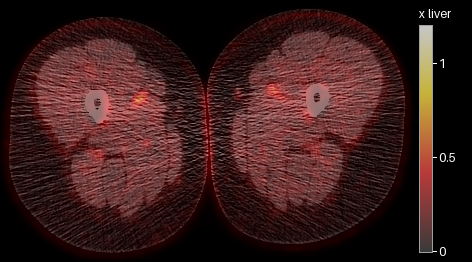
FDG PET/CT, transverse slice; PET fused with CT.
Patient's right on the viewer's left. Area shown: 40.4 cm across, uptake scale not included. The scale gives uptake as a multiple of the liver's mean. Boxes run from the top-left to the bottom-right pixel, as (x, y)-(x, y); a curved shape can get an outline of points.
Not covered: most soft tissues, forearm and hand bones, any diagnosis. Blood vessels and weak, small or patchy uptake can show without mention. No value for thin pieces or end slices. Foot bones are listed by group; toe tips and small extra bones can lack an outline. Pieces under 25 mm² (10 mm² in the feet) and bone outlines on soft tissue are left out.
Thigh level.
| Structure | Location | Uptake |
|---|---|---|
| left femur | (305, 83)-(329, 116) | about 0.2 x liver |
| right femur | (84, 89)-(109, 122) | about 0.2 x liver |